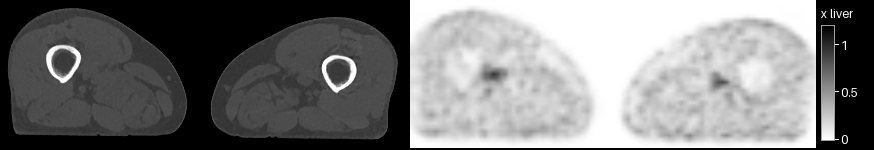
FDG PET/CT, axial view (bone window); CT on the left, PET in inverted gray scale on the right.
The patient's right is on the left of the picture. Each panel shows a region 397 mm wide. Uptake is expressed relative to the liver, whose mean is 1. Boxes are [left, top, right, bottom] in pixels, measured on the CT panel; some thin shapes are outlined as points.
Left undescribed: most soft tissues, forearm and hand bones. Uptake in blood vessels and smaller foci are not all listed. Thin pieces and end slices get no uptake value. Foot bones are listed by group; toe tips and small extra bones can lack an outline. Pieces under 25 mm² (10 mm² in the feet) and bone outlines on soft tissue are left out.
The slice passes through the thighs.
Left femur [322, 52, 357, 91]: mean uptake 0.1 times the liver's. The right femur is at [45, 43, 81, 82], mean uptake 0.1 times the liver's.